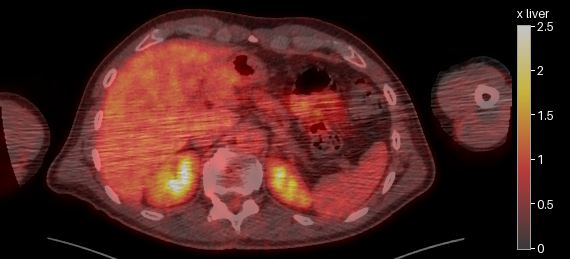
[18F]FDG PET/CT, transverse slice; PET fused with CT.
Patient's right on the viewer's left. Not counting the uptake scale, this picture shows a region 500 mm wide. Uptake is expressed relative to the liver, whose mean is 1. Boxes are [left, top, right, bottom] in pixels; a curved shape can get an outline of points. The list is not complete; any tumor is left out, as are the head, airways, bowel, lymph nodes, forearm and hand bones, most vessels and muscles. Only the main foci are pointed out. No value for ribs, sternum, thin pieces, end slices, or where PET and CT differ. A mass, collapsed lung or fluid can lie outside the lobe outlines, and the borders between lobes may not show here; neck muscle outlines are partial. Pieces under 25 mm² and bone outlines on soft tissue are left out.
Abdomen.
Anatomy and uptake:
- Left adrenal gland: [272, 145, 278, 154]
- Left kidney: [269, 161, 307, 205]; mean uptake 1.6 times the liver's
- Right kidney: [147, 152, 197, 205]; mean uptake 1.7 times the liver's
- Liver: [100, 39, 244, 202]; here 1.0 times the whole liver's mean
- Pancreas: [282, 134, 312, 165] and [262, 97, 278, 108]
- Spleen: [308, 141, 386, 217]; mean uptake 0.8 times the liver's
- Stomach: [233, 52, 275, 84]; mean uptake 0.6 times the liver's
- Aorta: [236, 128, 264, 151]; mean uptake 0.8 times the liver's
- Inferior vena cava: [190, 128, 218, 147]; mean uptake 0.9 times the liver's
- Portal and splenic vein: [195, 92, 203, 104]
- Left deep back muscles: [243, 210, 302, 237]; mean uptake 0.3 times the liver's
- Right deep back muscles: [169, 210, 230, 239]; mean uptake 0.3 times the liver's
- Left humerus: [474, 85, 498, 108]; mean uptake 0.3 times the liver's
- Vertebrae (parts of two levels): [203, 149, 233, 220] and [234, 163, 262, 194] and [243, 200, 256, 208] and outline 244,209 257,209 257,211 242,218 239,231 234,228 231,220 227,217 217,217 223,210 237,215 243,212
- Right ribs: [137, 30, 162, 49] and [104, 69, 116, 86] and [95, 110, 102, 128] and [92, 149, 99, 169] and [104, 186, 119, 203] and [141, 210, 162, 219]
- Left ribs: [345, 47, 365, 66] and [383, 86, 394, 103] and [392, 132, 399, 148] and [383, 172, 394, 192] and [346, 207, 367, 222] and [294, 215, 311, 225]
On PET there is increased uptake at [277, 171, 282, 183], in or next to the left kidney (peak uptake 2.3 times the liver's mean). On PET there is increased uptake at [167, 162, 189, 193], in or next to the right kidney (peak above 2.5 times the liver's mean, the top of the scale).